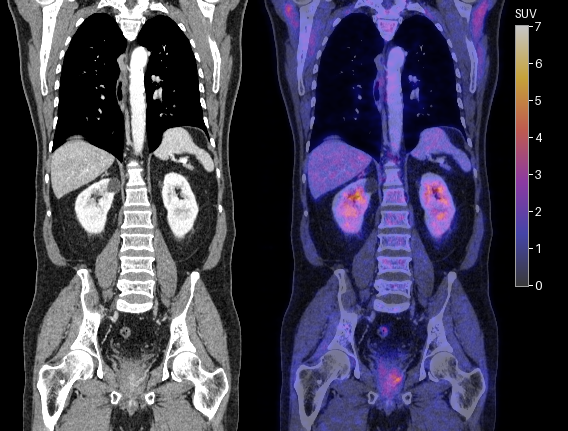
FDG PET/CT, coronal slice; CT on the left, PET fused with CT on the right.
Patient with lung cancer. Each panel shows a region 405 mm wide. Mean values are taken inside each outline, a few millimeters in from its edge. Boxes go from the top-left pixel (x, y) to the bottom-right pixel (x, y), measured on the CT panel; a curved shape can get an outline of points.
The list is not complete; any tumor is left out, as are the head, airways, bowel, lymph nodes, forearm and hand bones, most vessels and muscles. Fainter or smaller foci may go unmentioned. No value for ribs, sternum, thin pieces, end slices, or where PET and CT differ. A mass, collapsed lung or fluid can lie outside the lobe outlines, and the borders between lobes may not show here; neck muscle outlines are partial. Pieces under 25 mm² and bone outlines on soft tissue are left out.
The plane lies in the back part of the trunk.
Right adrenal at (103, 170) to (108, 175). Left kidney, (161, 172) to (198, 238), mean SUV 2.5. Right kidney (74, 179) to (116, 233): mean SUV 2.4. Liver, (50, 138) to (114, 199), mean SUV 1.8. The lower lobe of the left lung is at (144, 69) to (206, 150), mean SUV 0.4. The lower lobe of the right lung is at (52, 66) to (122, 160), mean SUV 0.4. Upper lobe of the left lung, (138, 14) to (197, 78), mean SUV 0.3. Upper lobe of the right lung (59, 13) to (125, 94): mean SUV 0.3. The pancreas is at (184, 164) to (192, 169). Spleen (154, 126) to (212, 170): mean SUV 1.7. Aorta (129, 46) to (146, 154): mean SUV 1.6. The portal or splenic vein is at (180, 158) to (186, 163). Pulmonary artery: (155, 76) to (161, 88). Left gluteus medius (192, 281) to (225, 364): mean SUV 0.9. The right gluteus medius is at (37, 275) to (79, 366), mean SUV 0.8. The left gluteus minimus is at outline (189, 313) (193, 315) (198, 339) (210, 358) (211, 364) (206, 364) (194, 347) (187, 330) (187, 315), mean SUV 1.0. Right gluteus minimus outline (77, 309) (80, 311) (80, 323) (75, 338) (61, 356) (48, 364) (48, 361) (62, 346) (71, 318): mean SUV 1.3. Left psoas muscle, (152, 230) to (175, 299) and (152, 211) to (155, 225), mean SUV 0.9. Left iliopsoas muscle, (172, 286) to (188, 316), mean SUV 0.8. Right psoas muscle, (96, 230) to (118, 291) and (117, 215) to (120, 225), mean SUV 0.8. Right iliopsoas muscle: (87, 282) to (96, 310). Left iliac bone and acetabulum outline (193, 271) (197, 271) (198, 278) (186, 309) (184, 321) (186, 322) (187, 336) (195, 348) (193, 352) (195, 354) (182, 355) (174, 362) (170, 362) (167, 368) (168, 375) (165, 379) (162, 379) (166, 352) (170, 342) (170, 326) (172, 320) (182, 312) (187, 304) (190, 296) (191, 273): mean SUV 0.9. Left ischiopubic ramus: (144, 391) to (153, 404). Left acetabulum and ischium at (171, 372) to (179, 379). The right iliac bone and acetabulum are at outline (79, 269) (86, 270) (88, 291) (85, 295) (85, 302) (90, 312) (98, 315) (95, 345) (101, 365) (101, 377) (97, 375) (97, 367) (91, 364) (84, 354) (72, 351) (71, 347) (79, 334) (83, 317) (79, 295) (81, 283) (79, 275) (76, 274), mean SUV 1.2. Right ischiopubic ramus at (111, 391) to (120, 403). Sacrum, (117, 299) to (151, 312), mean SUV 1.4. Left femur, (173, 352) to (227, 419), mean SUV 0.5. Right femur (37, 350) to (92, 430): mean SUV 0.5. The left humerus is at (204, 0) to (217, 2). Right humerus at (35, 0) to (54, 5). Left scapula (209, 37) to (220, 92) and (196, 0) to (214, 20): mean SUV 1.1. Right scapula, outline (55, 0) (62, 0) (62, 2) (54, 18) (44, 72) (47, 91) (43, 94) (40, 80) (43, 6), mean SUV 1.1. Vertebrae (parts of 10 levels), (107, 0) to (147, 17) and (119, 20) to (139, 35) and (126, 35) to (134, 39) and (129, 163) to (134, 165) and (127, 170) to (143, 184) and (124, 188) to (148, 204) and (121, 211) to (151, 227) and (119, 233) to (153, 250) and (121, 256) to (153, 274) and (117, 280) to (153, 296), mean SUV 1.7. Right ribs at (97, 0) to (107, 7) and (115, 14) to (118, 21) and (76, 18) to (82, 25) and (65, 37) to (69, 45) and (60, 50) to (63, 57) and (56, 64) to (59, 73) and (54, 80) to (58, 88) and (54, 97) to (57, 107) and (53, 117) to (57, 128) and (49, 141) to (51, 150) and (45, 174) to (47, 182). Left ribs at (150, 3) to (167, 12) and (141, 16) to (144, 22) and (178, 23) to (184, 30) and (190, 39) to (193, 45) and (194, 53) to (198, 60) and (199, 68) to (202, 77) and (199, 84) to (203, 92) and (201, 98) to (205, 107) and (203, 117) to (208, 127) and (211, 138) to (214, 146) and (216, 168) to (219, 177) and (218, 205) to (221, 210).
On PET there is increased uptake at (180, 188) to (183, 190), in or next to the left kidney (SUV up to 4.3 here). Increased uptake in or close to the right kidney lies at (92, 191) to (103, 199); SUV up to 5.1 here.
There is a focus of increased uptake at the level of the lower neck, 16 cm right of the midline (SUV up to 3.6 here), at (29, 5) to (33, 14). Focal uptake at the level of the lower neck or upper chest, 15 cm left of the midline, at (218, 4) to (226, 22): SUV up to 3.1 here.